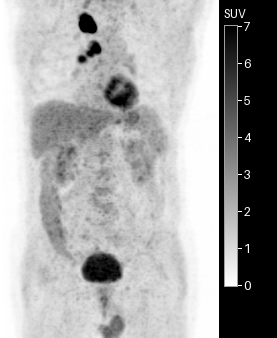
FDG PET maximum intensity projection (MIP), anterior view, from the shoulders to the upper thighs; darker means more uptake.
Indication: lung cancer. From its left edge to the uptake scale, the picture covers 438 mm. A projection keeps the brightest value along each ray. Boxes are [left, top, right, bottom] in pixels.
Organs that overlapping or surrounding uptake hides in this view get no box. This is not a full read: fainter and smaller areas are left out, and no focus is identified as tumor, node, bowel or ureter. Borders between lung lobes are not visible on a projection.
Heart [75, 70, 140, 116]: peak above SUV 7, the top of the scale. Liver, [28, 99, 127, 165], projected value about SUV 3.1. Spleen [119, 103, 168, 164]: projected value about SUV 2.3. Left kidney [119, 134, 156, 198]: peak SUV 4.1 in this picture. The right kidney is at [47, 135, 81, 198], peak SUV 5.0 in this picture. Urinary bladder [80, 251, 123, 284]: peak above SUV 7, the top of the scale.
There is a focus of increased uptake in the chest, right of the midline (peak above SUV 7, the top of the scale), at [77, 11, 97, 34]. There is a focus of increased uptake in the chest (peak above SUV 7, the top of the scale), at [76, 40, 101, 63]. A focus of increased uptake lies in the region below the hip bones, left of the midline, at [102, 329, 112, 337]; peak SUV 4.5 in this picture.
Further increased uptake at [110, 314, 122, 329] (peak SUV 4.5 in this picture) lies outside the named organs, though on this projection it may overlap them.